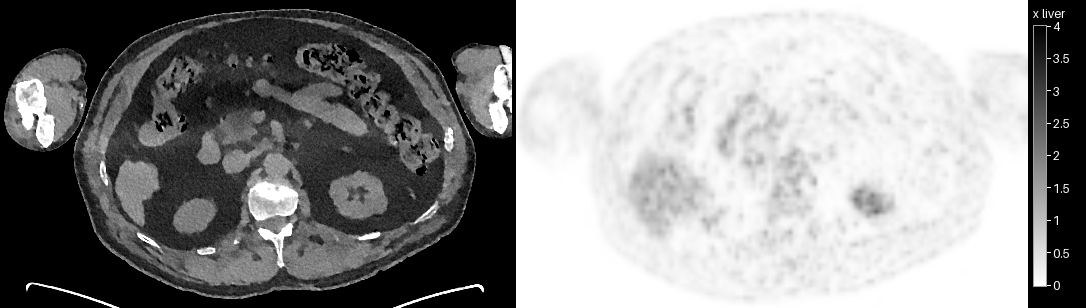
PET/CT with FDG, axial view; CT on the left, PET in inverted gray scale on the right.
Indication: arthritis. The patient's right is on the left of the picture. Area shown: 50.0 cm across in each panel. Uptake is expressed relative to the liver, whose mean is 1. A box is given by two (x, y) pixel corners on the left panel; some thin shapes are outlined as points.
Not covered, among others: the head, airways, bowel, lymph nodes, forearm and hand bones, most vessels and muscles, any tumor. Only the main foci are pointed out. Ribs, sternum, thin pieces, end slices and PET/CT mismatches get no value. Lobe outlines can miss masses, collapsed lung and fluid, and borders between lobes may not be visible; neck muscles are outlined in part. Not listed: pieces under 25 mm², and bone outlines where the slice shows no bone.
Abdominal level.
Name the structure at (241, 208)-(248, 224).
Right psoas.
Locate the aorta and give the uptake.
At (264, 153)-(291, 176); mean uptake 0.9 times the liver's.
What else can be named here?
Right kidney: (172, 197)-(215, 233)
Liver: (115, 162)-(155, 222); here 1.1 times the whole liver's mean
Left kidney: (328, 173)-(387, 218)
Pancreas: (219, 108)-(255, 144); mean uptake 0.6 times the liver's
Left deep back muscles: (286, 234)-(362, 276); mean uptake 0.3 times the liver's
Left humerus: (487, 64)-(511, 132); mean uptake 0.2 times the liver's
Gallbladder: (142, 128)-(166, 136) and (143, 139)-(163, 145)
Right ribs: (100, 164)-(106, 185) and (138, 234)-(159, 247) and (198, 248)-(214, 254)
Right deep back muscles: (188, 243)-(274, 282); mean uptake 0.2 times the liver's
Right humerus: (15, 79)-(54, 146); mean uptake 0.2 times the liver's
Left ribs: (445, 129)-(453, 151) and (414, 204)-(436, 222) and (357, 232)-(377, 239)
Left psoas: (303, 204)-(307, 213)
Vertebra: (249, 181)-(297, 220) and outline (289, 223) (291, 233) (282, 238) (280, 249) (283, 265) (278, 265) (277, 246) (273, 240) (264, 239) (258, 233) (258, 229) (262, 228) (272, 234) (279, 234) (281, 229); mean uptake 0.6 times the liver's
Inferior vena cava: (222, 150)-(249, 172); mean uptake 0.8 times the liver's